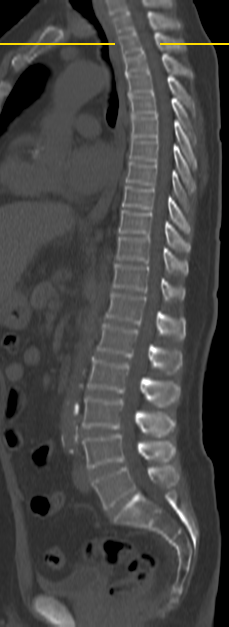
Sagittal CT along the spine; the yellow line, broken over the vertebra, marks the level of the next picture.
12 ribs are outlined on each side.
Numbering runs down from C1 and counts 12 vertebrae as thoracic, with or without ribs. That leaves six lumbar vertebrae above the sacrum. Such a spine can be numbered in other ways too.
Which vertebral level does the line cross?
The slice is at T2.
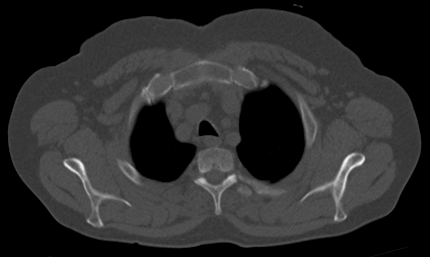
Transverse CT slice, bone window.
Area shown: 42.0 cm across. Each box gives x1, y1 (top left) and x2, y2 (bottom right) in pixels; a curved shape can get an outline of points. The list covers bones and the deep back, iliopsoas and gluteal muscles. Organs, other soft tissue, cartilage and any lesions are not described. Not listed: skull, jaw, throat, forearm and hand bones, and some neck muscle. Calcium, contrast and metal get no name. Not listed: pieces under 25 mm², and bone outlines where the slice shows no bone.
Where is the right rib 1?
Outline 153,78 155,84 153,88 159,94 161,93 160,96 150,102 140,101 130,125 131,109 140,101 139,96 142,93 142,88 146,88.
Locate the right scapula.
Outline 68,157 83,162 96,188 127,201 131,207 119,200 103,199 98,205 102,224 89,223 90,201 79,177 63,164.
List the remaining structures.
Left rib 2: x1=299 y1=97 x2=316 y2=147
Right paraspinal muscles: x1=177 y1=188 x2=212 y2=213
Part of T3: x1=239 y1=186 x2=250 y2=195
Sternum: x1=171 y1=61 x2=233 y2=88
Left scapula: outline 351,152 362,153 365,160 347,177 342,199 345,218 334,219 336,207 328,189 312,193 299,202 317,185 330,179
Left rib 1: x1=249 y1=73 x2=258 y2=87 and x1=260 y1=80 x2=267 y2=85
Left rib 3: x1=256 y1=183 x2=279 y2=193
T2: x1=197 y1=148 x2=232 y2=173 and outline 200,177 211,185 219,185 223,180 235,177 236,181 219,194 218,215 213,196 206,188 194,182
Left paraspinal muscles: x1=223 y1=189 x2=252 y2=212
Right rib 2: x1=119 y1=160 x2=139 y2=184